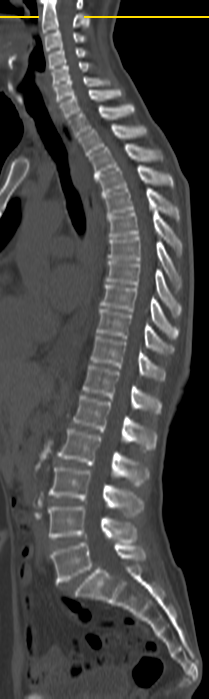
The yellow line on this side view shows where the following axial slice lies.
Level: C2.
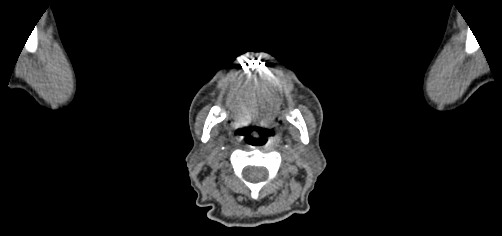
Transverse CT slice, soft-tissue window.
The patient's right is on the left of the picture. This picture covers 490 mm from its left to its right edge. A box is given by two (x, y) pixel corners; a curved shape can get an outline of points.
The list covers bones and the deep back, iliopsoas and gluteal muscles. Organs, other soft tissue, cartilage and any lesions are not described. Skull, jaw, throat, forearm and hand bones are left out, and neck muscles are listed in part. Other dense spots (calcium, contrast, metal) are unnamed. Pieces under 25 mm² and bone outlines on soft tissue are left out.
The C2 vertebra is at (231, 150)-(279, 176) and (247, 183)-(264, 197). The left humerus is at (466, 33)-(477, 52). The right humerus is at (26, 34)-(36, 50).